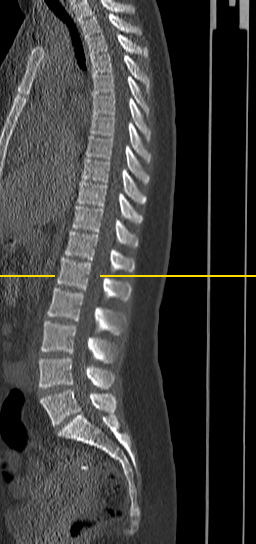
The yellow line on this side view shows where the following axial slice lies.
The slice is at L1.
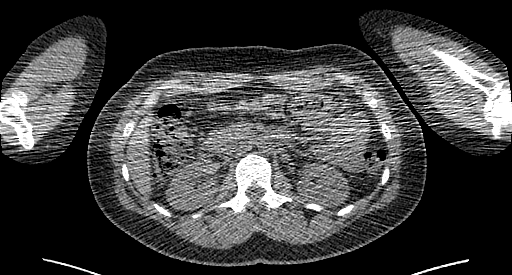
Transverse CT slice, soft-tissue window.
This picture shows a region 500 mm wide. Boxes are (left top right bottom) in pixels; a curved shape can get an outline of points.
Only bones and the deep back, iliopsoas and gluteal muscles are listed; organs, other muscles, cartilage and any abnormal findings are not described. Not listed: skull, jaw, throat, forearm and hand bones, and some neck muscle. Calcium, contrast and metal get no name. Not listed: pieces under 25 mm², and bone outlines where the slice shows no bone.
The L1 vertebra is at outline 249,154 265,159 270,165 271,190 290,199 271,207 263,199 268,191 262,185 252,184 243,191 248,199 239,212 230,206 221,206 237,195 237,165. Left rib 8 at (366 99 376 105). The left rib 9 is at (383 125 390 138). Left rib 10 at (383 170 388 184). Left rib 11: (338 205 351 215). Left rib 12 at (308 205 319 209). Right rib 9 at (124 123 131 135). Right rib 10 at (123 165 128 179). The right rib 11 is at (155 205 170 216). Left humerus at (485 89 511 135). The right humerus is at (0 98 33 148). Left paraspinal muscles at (263 205 327 242). Right paraspinal muscles at (183 211 251 246). Left psoas muscle at (275 170 285 185). Right psoas muscle: (223 174 231 192).